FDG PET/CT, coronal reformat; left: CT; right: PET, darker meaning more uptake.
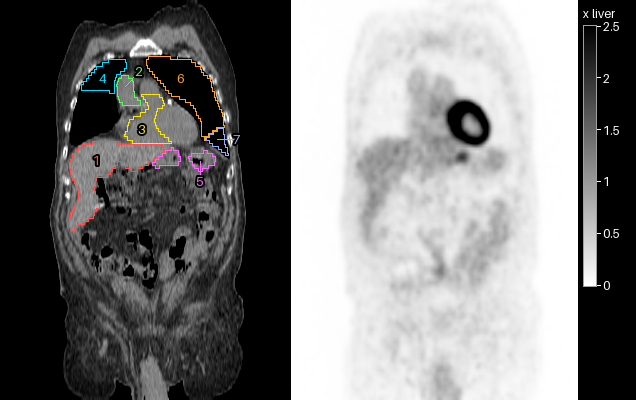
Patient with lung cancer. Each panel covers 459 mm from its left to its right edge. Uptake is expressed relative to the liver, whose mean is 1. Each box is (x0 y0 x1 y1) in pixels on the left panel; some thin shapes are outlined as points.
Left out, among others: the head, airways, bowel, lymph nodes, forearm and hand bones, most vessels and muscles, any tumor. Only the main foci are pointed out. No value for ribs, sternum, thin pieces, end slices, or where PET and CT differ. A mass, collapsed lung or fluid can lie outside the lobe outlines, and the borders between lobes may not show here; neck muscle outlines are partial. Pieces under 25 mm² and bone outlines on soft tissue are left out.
The plane lies in the front part of the trunk.
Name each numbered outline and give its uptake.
1: liver, here 0.9 times the whole liver's mean
2: aorta, mean uptake 0.7 times the liver's
3: right ventricle, mean uptake 0.9 times the liver's
4: right upper lobe, mean uptake 0.2 times the liver's
5: stomach, mean uptake 1.2 times the liver's
6: left upper lobe, mean uptake 0.2 times the liver's
7: left lower lobe
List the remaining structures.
Right lower lobe: (72 131 98 143)
Right middle lobe: (71 91 117 140); mean uptake 0.1 times the liver's
Myocardium: (155 106 198 143); over 2.5 x liver, where the scale ends
Right atrium: (116 106 128 130)
Left ventricle: (167 112 194 140); mean uptake 1.3 times the liver's
Pulmonary artery: (140 81 158 93); mean uptake 0.7 times the liver's
Sternum: (130 37 161 55)
Right ribs: (104 53 109 58) and (89 66 94 71) and (77 81 81 90) and (71 100 76 108) and (65 122 69 130) and (63 147 66 158) and (63 175 67 183)
Left ribs: (198 62 204 71) and (210 75 216 83) and (216 91 221 102) and (223 112 228 121) and (228 134 232 146) and (228 166 233 177)